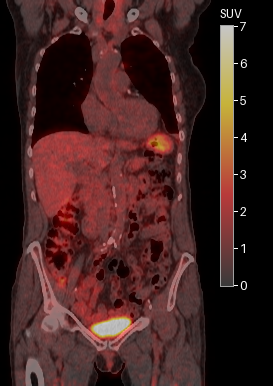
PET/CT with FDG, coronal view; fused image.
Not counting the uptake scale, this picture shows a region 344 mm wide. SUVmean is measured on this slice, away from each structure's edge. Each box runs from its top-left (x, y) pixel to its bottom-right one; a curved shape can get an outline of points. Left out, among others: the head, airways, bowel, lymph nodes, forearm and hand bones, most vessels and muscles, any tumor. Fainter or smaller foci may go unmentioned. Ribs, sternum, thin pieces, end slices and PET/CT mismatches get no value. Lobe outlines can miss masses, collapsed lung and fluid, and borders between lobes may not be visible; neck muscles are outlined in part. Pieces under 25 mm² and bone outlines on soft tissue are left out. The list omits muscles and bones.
The plane lies in the middle of the trunk.
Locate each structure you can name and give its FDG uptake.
Urinary bladder, (82, 317) to (129, 338), peak above SUV 7, the top of the scale. Liver, (32, 131) to (114, 216), SUVmean 1.8. The right lower lobe is at (32, 116) to (87, 143), SUVmean 0.4. Right middle lobe, (35, 90) to (85, 121), SUVmean 0.3. Left upper lobe, (121, 36) to (176, 132), SUVmean 0.4. The right upper lobe is at (36, 34) to (90, 95), SUVmean 0.3. Pancreas, (130, 156) to (143, 170), SUVmean 1.8. Stomach, (144, 133) to (173, 153) and (123, 144) to (136, 149), SUVmean 3.3. Left thyroid lobe, (107, 2) to (120, 29), SUVmean 1.6. Right thyroid lobe (93, 0) to (106, 29): SUVmean 1.5. Myocardium outline (126, 97) (143, 97) (155, 107) (158, 116) (157, 125) (150, 134) (146, 136) (128, 136) (118, 130) (114, 112) (122, 125) (130, 131) (138, 131) (139, 133) (140, 131) (146, 131) (152, 125) (152, 112) (149, 107) (143, 102) (126, 102) (124, 100): SUVmean 1.0. Right atrium (81, 94) to (115, 132): SUVmean 1.1. Left ventricle, (114, 99) to (151, 132), SUVmean 1.1. The right ventricle is at (111, 124) to (117, 132). Aorta (94, 51) to (120, 108) and (110, 161) to (125, 237): SUVmean 1.1. The left common iliac artery is at (114, 238) to (119, 248). Left external iliac or femoral artery: (147, 300) to (151, 308). The right common iliac artery is at (95, 238) to (114, 252). The right iliac artery is at (71, 289) to (76, 293). The left external iliac or femoral vein is at (143, 304) to (149, 316). The right external iliac vein is at (69, 294) to (73, 304). The inferior vena cava is at (91, 176) to (107, 220). The portal and splenic vein is at (74, 163) to (90, 171). The pulmonary artery is at (113, 71) to (129, 89), SUVmean 1.0.
On PET there is increased uptake at (91, 317) to (130, 336), in or next to the urinary bladder (peak above SUV 7, the top of the scale).